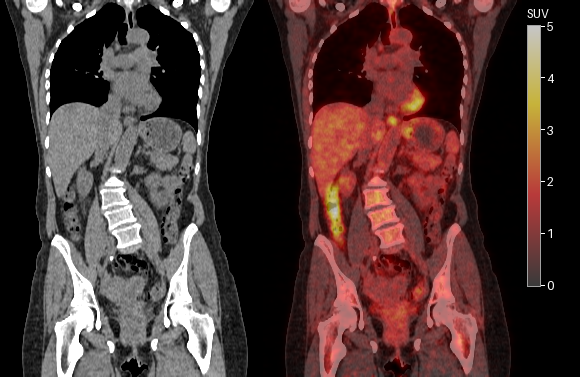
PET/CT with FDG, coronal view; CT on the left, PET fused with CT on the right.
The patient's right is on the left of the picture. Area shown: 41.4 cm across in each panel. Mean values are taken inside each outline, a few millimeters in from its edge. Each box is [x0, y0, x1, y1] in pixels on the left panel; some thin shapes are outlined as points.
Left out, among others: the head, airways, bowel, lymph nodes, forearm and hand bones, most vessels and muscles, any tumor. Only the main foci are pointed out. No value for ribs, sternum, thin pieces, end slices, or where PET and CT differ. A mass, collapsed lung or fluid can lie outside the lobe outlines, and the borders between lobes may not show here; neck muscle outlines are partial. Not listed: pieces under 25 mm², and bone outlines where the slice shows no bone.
The plane lies in the middle of the trunk.
[{"structure": "left adrenal gland", "location": "[135, 144, 141, 155]"}, {"structure": "left kidney", "location": "[144, 173, 160, 188]"}, {"structure": "right kidney", "location": "[76, 167, 92, 194]", "uptake": "SUVmean about 2.0"}, {"structure": "liver", "location": "[49, 103, 104, 196] and [111, 122, 120, 142]", "uptake": "SUVmean about 2.1"}, {"structure": "left lower lobe", "location": "[141, 88, 196, 130]", "uptake": "SUVmean about 0.4"}, {"structure": "right lower lobe", "location": "[50, 81, 108, 113]", "uptake": "SUVmean about 0.4"}, {"structure": "right middle lobe", "location": "[50, 60, 104, 83]", "uptake": "SUVmean about 0.4"}, {"structure": "left upper lobe", "location": "[137, 6, 199, 93]", "uptake": "SUVmean about 0.4"}, {"structure": "right upper lobe", "location": "[53, 4, 124, 65]", "uptake": "SUVmean about 0.4"}, {"structure": "pancreas", "location": "[152, 152, 178, 168]", "uptake": "SUVmean about 1.9"}, {"structure": "spleen", "location": "[182, 131, 195, 153]", "uptake": "SUVmean about 1.7"}, {"structure": "stomach", "location": "[139, 116, 181, 151]", "uptake": "SUVmean about 1.4"}, {"structure": "myocardium", "location": "[142, 92, 160, 110]", "uptake": "SUVmean about 3.4"}, {"structure": "left atrium", "location": "[113, 71, 148, 104]", "uptake": "SUVmean about 1.2"}, {"structure": "right atrium", "location": "[109, 96, 117, 104]"}, {"structure": "left ventricle", "location": "[143, 98, 148, 104]"}, {"structure": "aorta", "location": "[115, 124, 136, 164] and [130, 30, 148, 42]", "uptake": "SUVmean about 1.3"}, {"structure": "right iliac artery", "location": "[102, 253, 104, 256]"}, {"structure": "left iliac vein", "location": "outline 142,242 146,242 148,247 159,257 162,267 164,268 162,275 159,273 151,255 141,247"}, {"structure": "right iliac vein", "location": "outline 108,236 112,236 113,238 113,248 105,261 105,265 103,268 103,273 100,275 99,273 99,268 100,266 105,262 105,259 106,258 105,249 106,248 106,240", "uptake": "SUVmean about 1.2"}, {"structure": "inferior vena cava", "location": "[95, 98, 120, 158]", "uptake": "SUVmean about 1.3"}, {"structure": "pulmonary artery", "location": "[111, 49, 150, 68]", "uptake": "SUVmean about 1.2"}, {"structure": "left gluteus medius", "location": "[190, 233, 215, 307]", "uptake": "SUVmean about 0.8"}, {"structure": "right gluteus medius", "location": "[44, 248, 64, 320]", "uptake": "SUVmean about 0.7"}, {"structure": "left gluteus minimus", "location": "outline 187,263 190,263 193,284 201,302 201,308 197,307 196,302 191,297 186,278", "uptake": "SUVmean about 0.8"}, {"structure": "right gluteus minimus", "location": "[57, 266, 73, 314]", "uptake": "SUVmean about 0.7"}, {"structure": "left psoas", "location": "outline 129,186 136,191 143,199 143,202 150,208 158,231 159,243 157,250 149,247 144,237 142,221 135,213 132,199 128,196 127,189", "uptake": "SUVmean about 0.7"}, {"structure": "left iliopsoas", "location": "[165, 236, 182, 275]", "uptake": "SUVmean about 0.8"}, {"structure": "right iliopsoas", "location": "[69, 199, 105, 280]", "uptake": "SUVmean about 0.8"}, {"structure": "left ilium and acetabulum", "location": "outline 190,223 195,225 195,232 190,236 185,264 186,290 190,296 190,303 175,305 170,311 170,316 176,325 170,323 165,327 165,302 169,292 170,281 177,266 182,262 184,252 183,234", "uptake": "SUVmean about 1.5"}, {"structure": "left inferior pubic (ischiopubic) ramus", "location": "[151, 339, 157, 350]"}, {"structure": "right ilium and acetabulum", "location": "outline 55,234 59,234 67,242 72,263 75,264 76,269 91,285 98,309 99,329 95,327 95,317 91,316 86,308 76,308 71,305 74,295 73,276 63,253 52,243", "uptake": "SUVmean about 1.4"}, {"structure": "right inferior pubic (ischiopubic) ramus", "location": "[107, 341, 113, 352]"}, {"structure": "right acetabulum", "location": "[90, 324, 92, 327]"}, {"structure": "left clavicle", "location": "[173, 0, 181, 7]"}, {"structure": "right clavicle", "location": "[73, 4, 80, 10]"}, {"structure": "left femur", "location": "[169, 300, 213, 372]", "uptake": "SUVmean about 1.2"}, {"structure": "right femur", "location": "[54, 306, 92, 376]", "uptake": "SUVmean about 1.2"}, {"structure": "left humerus", "location": "[211, 0, 229, 10]", "uptake": "SUVmean about 1.0"}, {"structure": "right humerus", "location": "[26, 0, 46, 12]", "uptake": "SUVmean about 1.1"}, {"structure": "right scapula", "location": "[57, 0, 61, 5]"}, {"structure": "vertebrae (parts of five levels)", "location": "[123, 0, 132, 7] and [104, 174, 122, 185] and [100, 188, 128, 207] and [104, 204, 134, 228] and [112, 223, 140, 247]", "uptake": "SUVmean about 2.2"}, {"structure": "right ribs", "location": "[87, 9, 94, 18] and [67, 26, 72, 33] and [55, 39, 59, 46] and [49, 53, 53, 61] and [45, 69, 48, 78] and [45, 81, 48, 89] and [46, 92, 49, 104] and [46, 111, 49, 123] and [45, 135, 47, 147] and [46, 165, 49, 175]"}, {"structure": "left ribs", "location": "[160, 6, 168, 14] and [182, 23, 187, 27] and [193, 34, 196, 40] and [197, 45, 201, 53] and [200, 60, 203, 68] and [200, 75, 203, 83] and [198, 86, 201, 97] and [196, 105, 198, 117] and [197, 129, 199, 143] and [196, 163, 198, 172]"}]
There is increased uptake outside the named organs at [71, 229, 73, 232] (peak SUV 4.1 in this picture). Uptake is also increased at [66, 199, 74, 218] and [68, 191, 71, 196] (brightest of these: peak over SUV 5, where the scale ends).